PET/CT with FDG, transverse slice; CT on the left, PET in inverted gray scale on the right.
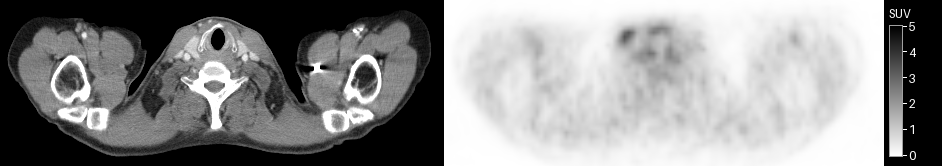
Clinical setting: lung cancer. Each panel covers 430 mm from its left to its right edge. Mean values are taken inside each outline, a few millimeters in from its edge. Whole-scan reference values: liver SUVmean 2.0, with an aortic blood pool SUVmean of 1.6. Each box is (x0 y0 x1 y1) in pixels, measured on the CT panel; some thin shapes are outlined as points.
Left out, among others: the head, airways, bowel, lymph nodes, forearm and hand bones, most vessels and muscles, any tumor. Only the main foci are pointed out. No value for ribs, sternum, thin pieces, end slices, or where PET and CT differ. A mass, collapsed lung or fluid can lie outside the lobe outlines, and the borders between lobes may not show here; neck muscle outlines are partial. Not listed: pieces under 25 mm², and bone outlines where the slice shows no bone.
Level of the lower cervical spine.
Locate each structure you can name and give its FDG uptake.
Left thyroid lobe: (237 40 247 55). Right thyroid lobe: (185 37 198 58). The left deep back muscles (part) are at (223 99 249 127), SUVmean 1.0. Right deep back muscles (part), (176 96 204 123), SUVmean 1.1. The left clavicle is at (321 111 349 131), SUVmean 0.9. The right clavicle is at (87 109 109 129), SUVmean 0.7. Left humerus (344 55 380 106): SUVmean 0.6. The right humerus is at (51 55 89 105), SUVmean 0.5. The left scapula is at (347 105 372 123), SUVmean 0.6. Right scapula, (57 103 87 121), SUVmean 0.6. Cervical vertebrae (parts of two levels), (205 62 224 69) and outline 200,71 213,77 229,71 231,80 247,77 219,104 221,126 211,127 213,110 210,100 180,79 196,80, SUVmean 1.2.
Focal uptake in the lower neck, right of the midline, in front of the spine, at (178 31 188 41): peak SUV 3.3 in this picture.